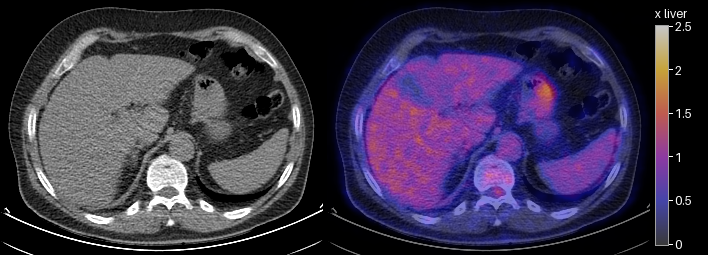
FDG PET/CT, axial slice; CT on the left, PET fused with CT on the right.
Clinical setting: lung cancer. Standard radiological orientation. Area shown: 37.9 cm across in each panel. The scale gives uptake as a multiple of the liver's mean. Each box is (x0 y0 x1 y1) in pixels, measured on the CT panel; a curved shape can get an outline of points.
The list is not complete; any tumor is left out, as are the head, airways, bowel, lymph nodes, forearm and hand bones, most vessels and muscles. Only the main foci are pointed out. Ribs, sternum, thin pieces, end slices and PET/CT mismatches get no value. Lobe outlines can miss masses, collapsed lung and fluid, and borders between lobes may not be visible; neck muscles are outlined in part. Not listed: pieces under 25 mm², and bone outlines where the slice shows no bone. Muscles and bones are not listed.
Level of the lung bases and upper abdomen.
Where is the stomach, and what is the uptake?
At (192 75 231 140); mean uptake 0.9 times the liver's.
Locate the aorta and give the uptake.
At (169 132 193 161); mean uptake 0.9 times the liver's.
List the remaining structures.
Liver: (38 54 195 208); mean uptake on this slice 1.0 times the whole liver's mean
Left lower lobe: outline 197,178 207,190 220,195 252,195 265,191 251,199 226,203 205,193
Right adrenal gland: (127 145 144 164)
Portal and splenic vein: (119 108 138 117)
Inferior vena cava: (136 128 158 144); mean uptake 0.9 times the liver's
Spleen: (209 128 288 193); mean uptake 0.8 times the liver's